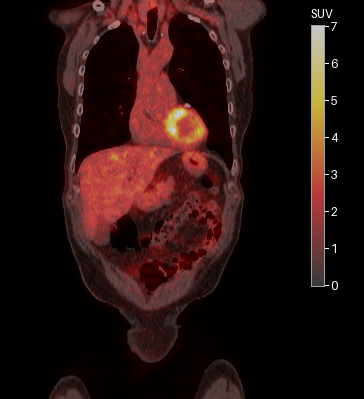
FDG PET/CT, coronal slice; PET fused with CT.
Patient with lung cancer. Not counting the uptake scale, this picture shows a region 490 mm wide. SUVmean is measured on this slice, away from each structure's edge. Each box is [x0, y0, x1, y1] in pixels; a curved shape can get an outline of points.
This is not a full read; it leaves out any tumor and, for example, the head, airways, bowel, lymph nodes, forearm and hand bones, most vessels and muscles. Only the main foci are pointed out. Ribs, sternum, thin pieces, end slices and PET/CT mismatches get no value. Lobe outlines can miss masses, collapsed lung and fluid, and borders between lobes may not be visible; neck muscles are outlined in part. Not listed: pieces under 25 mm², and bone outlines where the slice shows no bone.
The plane lies in the front part of the trunk.
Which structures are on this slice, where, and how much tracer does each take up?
Gallbladder [94, 215, 109, 244]: SUVmean 1.4, below the liver. The liver is at [79, 146, 176, 239], SUVmean 2.4. The left lower lobe is at [216, 142, 232, 168]. The right lower lobe is at outline 118,139 126,139 116,145 102,147 85,154 75,169 77,154 81,154 85,150 109,140. Right middle lobe, [78, 94, 134, 153], SUVmean 0.4, well below the liver. Left upper lobe [169, 15, 230, 149]: SUVmean 0.4, well below the liver. Right upper lobe, [84, 24, 138, 96], SUVmean 0.3, well below the liver. Pancreas [154, 176, 173, 198]: SUVmean 2.1, similar to the liver. Stomach [182, 152, 206, 175] and [136, 193, 168, 211]: SUVmean 2.3, similar to the liver. Left thyroid lobe at [157, 2, 164, 21]. The right thyroid lobe is at [138, 0, 147, 21], SUVmean 1.9, below the liver. Myocardium [162, 107, 209, 147]: SUVmean 3.9, above the liver. Right atrium [127, 99, 151, 141]: SUVmean 1.9, below the liver. Left ventricle, [174, 112, 203, 143] and [166, 112, 168, 117], SUVmean 3.2, above the liver. The right ventricle is at [148, 120, 171, 145], SUVmean 1.9, below the liver. Aorta [137, 45, 173, 117]: SUVmean 2.0, below the liver. Portal and splenic vein: [129, 172, 132, 175]. The pulmonary artery is at [157, 75, 175, 104], SUVmean 1.9, below the liver. Left clavicle: [204, 0, 213, 3]. Right clavicle [93, 0, 103, 10]: SUVmean 0.7. Right ribs at [108, 22, 119, 29] and [94, 37, 98, 44] and [82, 51, 88, 59] and [79, 66, 84, 74] and [79, 84, 83, 95] and [77, 105, 81, 115] and [73, 126, 79, 136] and [70, 154, 75, 169]. The left ribs are at [188, 15, 199, 21] and [209, 32, 215, 40] and [218, 45, 223, 53] and [222, 60, 228, 68] and [226, 79, 230, 93] and [228, 103, 232, 113] and [230, 126, 234, 136] and [232, 159, 236, 168].